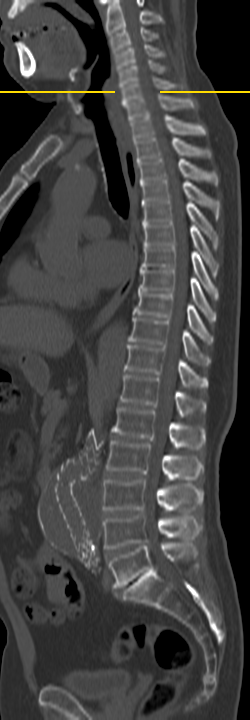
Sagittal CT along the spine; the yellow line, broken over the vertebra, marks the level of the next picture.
The line crosses the C6 vertebral body.
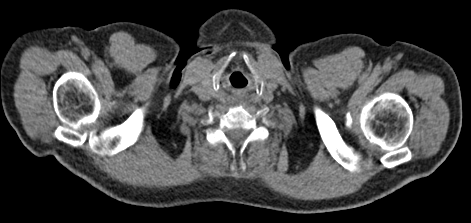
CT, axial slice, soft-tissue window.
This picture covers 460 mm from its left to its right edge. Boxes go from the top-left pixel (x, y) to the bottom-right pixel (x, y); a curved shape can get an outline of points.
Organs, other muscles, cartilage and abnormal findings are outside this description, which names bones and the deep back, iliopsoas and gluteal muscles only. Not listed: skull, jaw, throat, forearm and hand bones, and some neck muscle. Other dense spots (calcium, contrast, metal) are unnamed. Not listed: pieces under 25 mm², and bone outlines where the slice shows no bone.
| Structure | Location |
|---|---|
| C6 | (218, 107) to (266, 128) and (239, 130) to (268, 152) and (209, 137) to (234, 154) and (202, 112) to (214, 125) and (262, 118) to (269, 125) |
| part of C7 | (206, 130) to (223, 140) and (255, 127) to (264, 131) |
| left clavicle | outline (316, 108) (332, 121) (341, 139) (359, 154) (356, 170) (342, 165) (327, 148) (318, 127) |
| right clavicle | (89, 109) to (144, 153) |
| left humerus | (360, 92) to (412, 150) |
| right humerus | (53, 71) to (100, 130) |
| left scapula | (380, 146) to (410, 167) and (346, 114) to (351, 126) |
| right scapula | (55, 125) to (91, 145) |
| left paraspinal muscles (part) | (246, 144) to (271, 172) |
| right paraspinal muscles (part) | (195, 145) to (227, 171) |